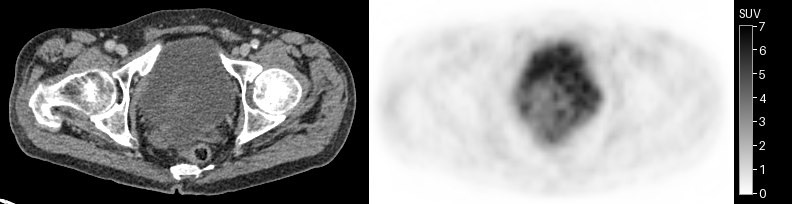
18F-FDG PET/CT, axial slice; left: CT; right: PET, darker meaning more uptake.
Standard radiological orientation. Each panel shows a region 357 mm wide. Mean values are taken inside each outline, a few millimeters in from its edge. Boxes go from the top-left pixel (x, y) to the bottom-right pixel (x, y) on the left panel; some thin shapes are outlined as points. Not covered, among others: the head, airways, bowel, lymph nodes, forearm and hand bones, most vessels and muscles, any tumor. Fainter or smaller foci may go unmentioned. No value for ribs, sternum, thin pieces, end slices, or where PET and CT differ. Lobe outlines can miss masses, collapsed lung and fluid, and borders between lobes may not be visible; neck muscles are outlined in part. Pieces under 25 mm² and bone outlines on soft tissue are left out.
Pelvic level.
| Structure | Location | Uptake |
|---|---|---|
| urinary bladder | (142, 38) to (234, 123) | peak SUV 6.4 in this picture |
| left external iliac or femoral artery | (251, 38) to (259, 48) | - |
| right femoral artery | (105, 40) to (115, 50) | - |
| left external iliac or femoral vein | (239, 43) to (250, 56) | - |
| right femoral vein | (116, 44) to (127, 56) | - |
| left gluteus maximus | outline (336, 118) (335, 133) (323, 148) (313, 153) (236, 176) (216, 176) (216, 172) (228, 163) (269, 148) (285, 138) (307, 134) | SUVmean 0.7 |
| right gluteus maximus | outline (30, 126) (144, 161) (159, 171) (161, 177) (153, 179) (72, 154) (46, 150) (31, 139) (28, 134) | SUVmean 0.6 |
| left gluteus medius | (307, 78) to (339, 128) | SUVmean 0.7 |
| left gluteus minimus | outline (313, 67) (316, 67) (321, 75) (321, 88) (315, 103) (297, 120) (294, 119) (294, 114) (310, 91) | SUVmean 0.8 |
| left iliopsoas | (256, 41) to (287, 65) | SUVmean 1.2 |
| right iliopsoas | (76, 47) to (107, 63) | SUVmean 0.9 |
| left hip bone around the acetabulum | outline (219, 54) (261, 66) (261, 74) (249, 83) (247, 94) (251, 100) (253, 95) (260, 106) (281, 111) (284, 115) (284, 119) (269, 130) (239, 145) (236, 140) (245, 123) (242, 89) (237, 78) (223, 65) | SUVmean 1.0 |
| right acetabulum, superior pubic ramus and ischium | outline (159, 43) (161, 51) (152, 68) (129, 84) (126, 122) (133, 140) (132, 145) (123, 145) (97, 128) (91, 117) (122, 100) (122, 86) (113, 72) | SUVmean 1.0 |
| sacrum | (171, 164) to (210, 177) | - |
| left femur | (253, 67) to (301, 114) | SUVmean 0.5 |
| right femur | (29, 69) to (115, 127) | SUVmean 0.6 |
There is increased uptake at (177, 130) to (185, 141) (peak SUV 4.5 in this picture).